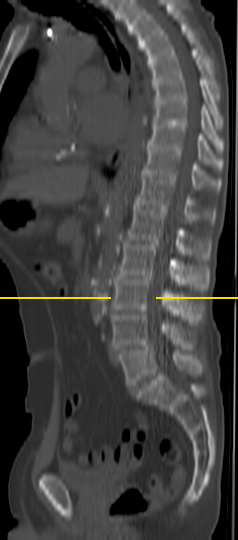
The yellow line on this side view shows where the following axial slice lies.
The slice is at L3.
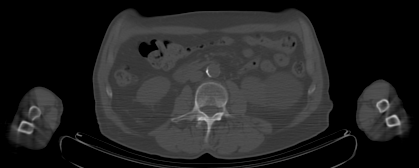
CT, axial slice, bone window.
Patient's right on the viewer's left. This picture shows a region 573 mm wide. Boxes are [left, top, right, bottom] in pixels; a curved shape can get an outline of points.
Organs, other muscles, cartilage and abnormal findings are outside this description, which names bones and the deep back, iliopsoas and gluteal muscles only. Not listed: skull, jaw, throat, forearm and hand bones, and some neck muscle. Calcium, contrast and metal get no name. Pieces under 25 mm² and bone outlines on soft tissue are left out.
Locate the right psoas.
At [174, 87, 191, 112].
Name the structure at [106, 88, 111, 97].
Right 11th rib.
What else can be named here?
Left 11th rib: [308, 87, 314, 93]
L3 vertebra: outline 207,82 217,83 225,89 227,99 224,108 230,115 222,115 220,119 213,121 206,141 207,123 205,120 196,118 175,122 171,120 193,109 197,89
Left psoas: [227, 83, 245, 113]
Left deep back muscles: [212, 123, 261, 152]
Right deep back muscles: [158, 123, 204, 151]